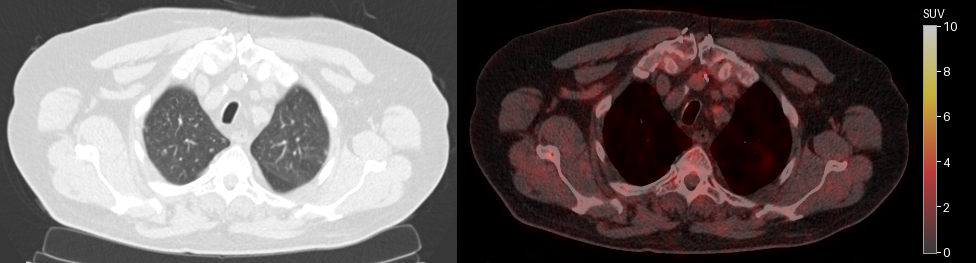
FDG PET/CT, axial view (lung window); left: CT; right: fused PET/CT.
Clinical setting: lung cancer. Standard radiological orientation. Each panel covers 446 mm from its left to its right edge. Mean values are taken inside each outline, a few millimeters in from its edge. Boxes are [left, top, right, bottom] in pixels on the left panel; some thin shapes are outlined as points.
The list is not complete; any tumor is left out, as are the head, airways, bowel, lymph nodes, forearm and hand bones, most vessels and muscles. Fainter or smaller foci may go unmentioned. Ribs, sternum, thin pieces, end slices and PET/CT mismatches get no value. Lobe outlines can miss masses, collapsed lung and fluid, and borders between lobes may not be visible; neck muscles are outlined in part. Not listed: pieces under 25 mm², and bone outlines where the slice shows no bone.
The slice passes through the chest.
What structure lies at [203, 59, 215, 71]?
Right clavicle.
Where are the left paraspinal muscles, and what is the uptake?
At [231, 196, 261, 220]; mean SUV 1.1.
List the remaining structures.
Right paraspinal muscles: [190, 193, 224, 218]; mean SUV 1.0
Left clavicle: [258, 65, 269, 78]
Vertebrae (parts of two levels): [216, 147, 250, 174] and outline 219,170 227,171 221,183 228,192 233,191 239,175 243,175 249,186 257,190 260,203 246,194 234,195 230,200 217,191 196,194 202,185 216,178; mean SUV 1.8
Upper lobe of the left lung: [250, 85, 329, 187]; mean SUV 0.6
Right scapula: outline 78,145 90,145 97,150 99,171 118,194 141,201 155,199 161,206 159,213 149,203 131,207 123,213 113,210 116,204 114,196 95,166 77,156; mean SUV 1.7
Sternum: [203, 34, 267, 64]
Left ribs: [281, 62, 297, 86] and [321, 98, 337, 126] and [319, 161, 332, 183] and outline 250,174 263,189 292,204 282,206 264,200 251,185
Lower lobe of the left lung: [265, 178, 293, 192]
Upper lobe of the right lung: [144, 85, 229, 184]; mean SUV 0.5
Left scapula: outline 370,160 384,162 385,166 365,175 360,186 336,206 336,218 330,219 309,211 297,215 306,204 321,207 339,200 359,183 365,164
Right ribs: [171, 55, 195, 78] and [134, 98, 149, 117] and [136, 142, 143, 161] and outline 212,165 215,168 212,178 197,188 180,194 165,195 156,191 150,184 157,182 181,187 202,177